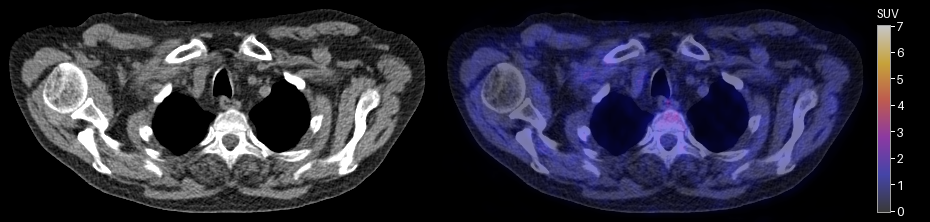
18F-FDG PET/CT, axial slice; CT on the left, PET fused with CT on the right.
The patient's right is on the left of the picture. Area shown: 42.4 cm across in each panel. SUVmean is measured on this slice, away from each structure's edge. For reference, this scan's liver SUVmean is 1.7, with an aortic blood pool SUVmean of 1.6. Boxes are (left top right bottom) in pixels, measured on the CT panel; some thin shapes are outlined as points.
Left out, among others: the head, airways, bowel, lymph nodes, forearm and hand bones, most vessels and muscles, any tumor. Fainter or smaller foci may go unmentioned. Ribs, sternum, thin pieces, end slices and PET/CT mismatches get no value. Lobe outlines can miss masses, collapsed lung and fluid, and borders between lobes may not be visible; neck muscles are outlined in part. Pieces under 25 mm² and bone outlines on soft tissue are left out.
Lower neck and top of the chest.
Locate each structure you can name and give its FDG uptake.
Anatomy and uptake:
Left upper lobe: (251 82 308 150); SUVmean about 0.4, well below the liver
Right upper lobe: (154 94 211 153); SUVmean about 0.5, well below the liver
Left deep back muscles: (235 156 268 182); SUVmean about 0.7
Right deep back muscles: (191 156 225 185); SUVmean about 0.6
Left clavicle: (242 37 272 59); SUVmean about 1.0
Right clavicle: (163 40 203 64); SUVmean about 0.9
Right humerus: (42 63 87 113); SUVmean about 0.3
Left scapula: outline 367,90 375,91 379,99 365,117 365,132 352,156 354,167 340,173 336,163 312,164 311,168 300,173 301,166 316,157 325,160 335,155 351,139 355,111; SUVmean about 0.9
Right scapula: outline 88,96 108,118 102,131 108,139 145,165 157,166 161,170 160,176 143,166 135,166 103,142 98,143 99,158 110,172 95,167 93,156 77,139 87,123 70,115; SUVmean about 0.7
Vertebrae (parts of two levels): (214 109 247 132) and outline 218,133 223,134 221,142 228,151 235,149 240,140 237,135 242,133 245,140 265,158 241,153 229,163 216,152 200,154 215,141; SUVmean about 1.9
Right ribs: (154 85 170 102) and (140 126 151 139) and (202 127 214 144) and (146 150 164 161)
Left ribs: (285 74 304 88) and (311 116 321 132) and (247 129 269 153) and (277 150 308 161)